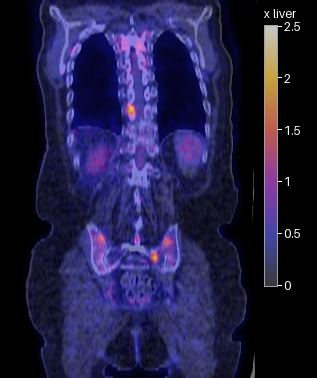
[18F]FDG PET/CT, coronal reformat; fused image.
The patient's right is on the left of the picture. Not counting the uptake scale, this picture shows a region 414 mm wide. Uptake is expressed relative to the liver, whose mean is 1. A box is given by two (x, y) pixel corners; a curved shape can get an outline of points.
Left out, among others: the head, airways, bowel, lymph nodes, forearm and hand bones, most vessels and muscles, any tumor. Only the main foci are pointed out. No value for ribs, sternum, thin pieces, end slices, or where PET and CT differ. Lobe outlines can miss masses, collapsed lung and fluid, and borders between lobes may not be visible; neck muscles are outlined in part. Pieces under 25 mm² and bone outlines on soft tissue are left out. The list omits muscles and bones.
The plane lies in the back part of the trunk.
The right kidney is at (86, 147)-(105, 174). Left lower lobe (153, 31)-(204, 140): mean uptake 0.2 times the liver's. The right lower lobe is at (71, 44)-(121, 133), mean uptake 0.3 times the liver's. Right upper lobe: (73, 34)-(107, 77). The spleen is at (174, 131)-(201, 177), mean uptake 0.7 times the liver's.